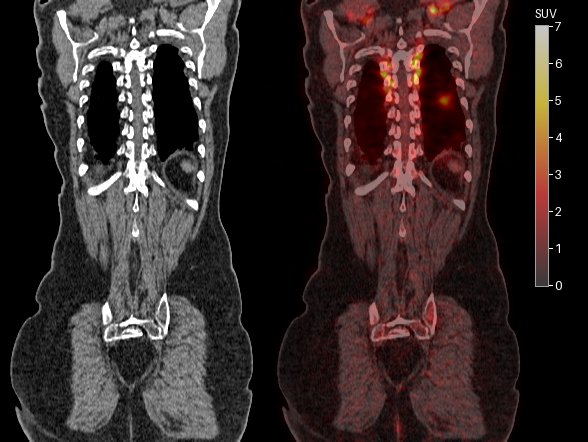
FDG PET/CT, coronal view; left: CT; right: fused PET/CT.
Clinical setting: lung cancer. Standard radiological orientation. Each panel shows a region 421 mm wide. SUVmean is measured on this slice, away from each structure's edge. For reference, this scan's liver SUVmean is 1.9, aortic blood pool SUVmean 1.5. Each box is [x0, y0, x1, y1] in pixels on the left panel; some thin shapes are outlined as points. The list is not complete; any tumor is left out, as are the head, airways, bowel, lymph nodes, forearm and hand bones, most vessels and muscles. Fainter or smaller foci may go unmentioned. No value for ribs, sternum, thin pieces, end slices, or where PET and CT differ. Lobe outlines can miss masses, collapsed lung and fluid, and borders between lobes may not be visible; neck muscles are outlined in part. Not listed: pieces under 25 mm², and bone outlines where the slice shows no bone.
The plane lies in the back part of the trunk.
Left lower lobe [153, 45, 197, 158]: SUVmean 0.7, well below the liver. Right lower lobe [85, 62, 119, 160]: SUVmean 0.8, below the liver. The spleen is at [179, 159, 197, 171]. The left deep back muscles are at [136, 187, 186, 316] and [136, 17, 154, 44], SUVmean 0.7. Right deep back muscles [85, 182, 131, 321] and [113, 21, 130, 48]: SUVmean 0.6. Left gluteus maximus [144, 298, 209, 435]: SUVmean 0.6. Right gluteus maximus [70, 303, 115, 430]: SUVmean 0.6. Left ilium, [155, 294, 168, 334], SUVmean 1.6. Right ilium: [102, 302, 110, 323]. Sacrum, [104, 315, 162, 340], SUVmean 1.2. Left scapula outline 206,0 219,1 203,28 204,51 200,74 198,74 197,60 203,48 199,34 197,31 195,33 192,31 189,35 185,35 184,33 179,33 175,28 178,27 177,22 183,24 182,27 190,32 195,29 193,26 199,28 205,18: SUVmean 1.0. Right scapula: outline 60,9 62,9 64,13 67,33 70,39 72,39 75,43 76,41 80,41 81,43 82,41 86,41 87,40 85,38 86,36 88,36 90,39 92,37 94,37 94,40 91,40 90,44 87,44 86,46 84,46 82,44 81,46 77,46 76,47 75,51 76,54 76,76 75,80 73,78 73,75 76,64 73,57 73,49 69,39 67,38 65,32 62,29 62,26 60,25 60,22 57,14 57,11 59,11. Vertebrae (parts of 13 levels) [130, 19, 133, 23] and [132, 28, 134, 35] and [148, 32, 153, 36] and [130, 39, 139, 48] and [114, 49, 150, 63] and [120, 62, 131, 72] and [137, 62, 145, 70] and [125, 77, 129, 87] and [140, 77, 144, 87] and [128, 94, 131, 102] and [142, 94, 147, 108] and [129, 110, 131, 121] and [143, 112, 147, 123] and [128, 127, 131, 138] and [143, 127, 147, 138] and [126, 140, 133, 158] and [142, 142, 147, 156] and [123, 161, 150, 192] and [144, 185, 147, 196] and [124, 187, 128, 194] and [132, 193, 138, 211] and [132, 219, 138, 235]: SUVmean 1.6. Right ribs: [87, 47, 114, 59] and [113, 62, 120, 70] and [82, 66, 91, 74] and [117, 75, 123, 85] and [79, 81, 87, 89] and [118, 92, 125, 100] and [79, 96, 86, 108] and [121, 107, 127, 117] and [77, 116, 82, 128] and [122, 125, 127, 134] and [76, 139, 82, 151] and [117, 146, 124, 154] and [78, 165, 84, 175] and outline 115,172 119,172 119,175 111,184 108,184 98,194 88,194 87,189 89,187 96,187 97,185 107,182. Left ribs at [157, 30, 183, 38] and [150, 45, 155, 51] and [182, 47, 191, 55] and [146, 60, 152, 68] and [186, 62, 194, 70] and [146, 75, 150, 83] and [189, 79, 197, 89] and [146, 88, 150, 100] and [195, 97, 200, 109] and [148, 107, 152, 117] and [200, 120, 205, 132] and [148, 124, 152, 134] and [198, 144, 204, 156] and [150, 146, 155, 154] and [198, 170, 203, 181] and [152, 172, 161, 184] and [189, 200, 197, 209].
Focal uptake in the lower neck, left of the midline, at [162, 2, 183, 14]: peak SUV 6.3 in this picture. There is a focus of increased uptake in the chest, left of the midline, next to the spine and the left lower lobe (peak SUV 5.7 in this picture), at [144, 52, 155, 65]. There is a focus of increased uptake in the chest, right of the midline, next to the right lower lobe and a right rib (peak SUV 5.5 in this picture), at [112, 69, 120, 78]. A focus of increased uptake lies in the chest, left of the midline, next to the left lower lobe and a left rib, at [143, 67, 155, 87]; peak SUV 5.0 in this picture. A focus of increased uptake lies in the chest, right of the midline, next to the right lower lobe and a right rib, at [115, 77, 126, 95]; peak SUV 4.7 in this picture. Focal uptake in the left lung field, in or next to the left lower lobe, at [171, 96, 183, 106]: peak SUV 4.5 in this picture. At the edge of a vertebra, degenerative change or muscle can take up FDG; infection, inflammation or a tumor can look the same.